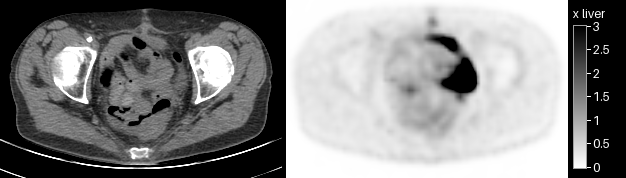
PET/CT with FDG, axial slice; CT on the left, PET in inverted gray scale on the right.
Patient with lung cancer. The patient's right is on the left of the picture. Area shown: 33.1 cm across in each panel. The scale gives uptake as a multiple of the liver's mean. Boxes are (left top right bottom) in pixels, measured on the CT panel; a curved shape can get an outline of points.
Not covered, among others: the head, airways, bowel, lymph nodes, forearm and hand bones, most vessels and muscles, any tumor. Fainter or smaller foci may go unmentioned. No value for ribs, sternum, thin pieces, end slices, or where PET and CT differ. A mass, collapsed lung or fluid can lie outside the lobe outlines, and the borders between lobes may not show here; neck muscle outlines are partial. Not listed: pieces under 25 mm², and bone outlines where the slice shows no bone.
The slice passes through the pelvis.
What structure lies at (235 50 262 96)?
Left gluteus medius, mean uptake 0.3 times the liver's.
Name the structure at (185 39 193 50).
Left external iliac or femoral vein.
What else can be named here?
Right femur: (52 52 79 82)
Left femur: (207 54 233 77)
Right gluteus maximus: outline 27,92 41,96 51,105 94,127 113,141 117,150 110,151 40,128 33,120 27,105; mean uptake 0.3 times the liver's
Coccyx or lowest sacrum: (129 148 151 158)
Left external iliac or femoral artery: (192 33 200 40)
Right ilium and acetabulum: (55 46 96 103); mean uptake 0.4 times the liver's
Right gluteus minimus: (36 58 55 88)
Right gluteus medius: (17 52 42 95); mean uptake 0.3 times the liver's
Right iliopsoas: (56 27 84 45); mean uptake 0.3 times the liver's
Right external iliac or femoral vein: (91 40 98 49)
Left gluteus maximus: outline 255,88 250,111 237,125 182,147 167,146 185,128; mean uptake 0.3 times the liver's
Left iliopsoas: (197 28 227 45); mean uptake 0.3 times the liver's
Left gluteus minimus: (228 46 248 89)
Left ilium and acetabulum: (188 47 233 103); mean uptake 0.3 times the liver's
Right external iliac or femoral artery: (86 35 91 41)
There is increased uptake at (154 55 190 97) and (143 35 173 53) (highest among them: peak over 3 x liver, where the scale ends).